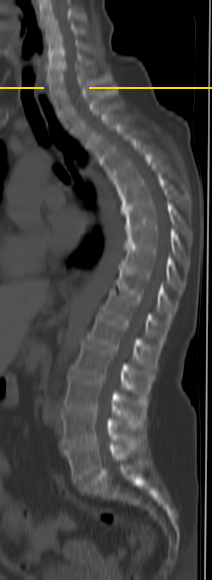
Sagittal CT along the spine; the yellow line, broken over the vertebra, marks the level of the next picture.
The slice is at C7.
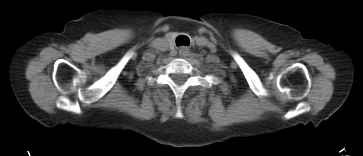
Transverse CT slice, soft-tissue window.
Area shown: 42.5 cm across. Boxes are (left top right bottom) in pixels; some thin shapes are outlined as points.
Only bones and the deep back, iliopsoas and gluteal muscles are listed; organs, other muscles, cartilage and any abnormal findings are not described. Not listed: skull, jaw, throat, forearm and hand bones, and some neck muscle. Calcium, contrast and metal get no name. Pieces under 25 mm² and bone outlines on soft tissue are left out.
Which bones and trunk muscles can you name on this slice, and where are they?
C7 vertebra: outline 175,59 183,59 198,70 193,68 191,74 167,74 178,86 189,79 195,82 184,90 178,103 171,87 158,81 160,75 166,74 165,69 154,71. Part of T1 at (191 76 210 86) and (149 77 158 84) and (177 110 181 116). Left 1st rib: (206 76 217 83). Left clavicle: outline 236,57 240,58 266,86 271,95 261,98 255,93. Right clavicle at outline 123,61 113,83 104,93 86,102 79,98 81,88 100,80. Left humerus at (277 63 310 99). Right humerus at (53 59 80 95). Left scapula: (287 99 307 116). Right scapula at (58 88 80 110). Left deep back muscles: (185 93 204 115). The right deep back muscles are at (152 88 171 111).